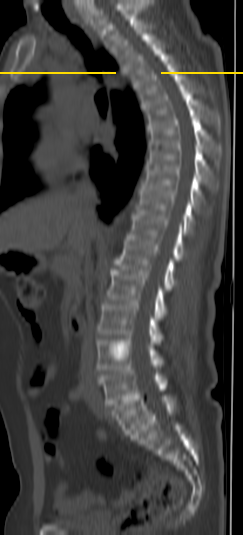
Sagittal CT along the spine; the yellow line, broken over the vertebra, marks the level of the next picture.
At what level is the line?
The slice is at T4.
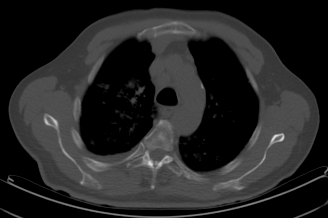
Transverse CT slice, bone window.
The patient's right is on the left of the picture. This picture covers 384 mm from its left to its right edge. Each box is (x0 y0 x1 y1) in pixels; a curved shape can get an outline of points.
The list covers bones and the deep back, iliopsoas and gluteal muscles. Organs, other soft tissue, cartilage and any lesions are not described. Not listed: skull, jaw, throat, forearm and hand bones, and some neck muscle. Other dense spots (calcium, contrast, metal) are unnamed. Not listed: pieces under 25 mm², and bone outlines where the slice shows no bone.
T4 vertebra: (144 122 172 150) and (152 159 171 180). The part of T5 is at outline 147,150 149,151 149,158 154,163 159,162 166,155 170,158 152,167 139,165 129,168 127,166 131,161 141,157 and (169 166 181 175). Left 2nd rib at (248 71 258 92). Left 3rd rib: (250 127 259 147). The left 4th rib is at (221 159 239 174). The left 5th rib is at (174 154 204 180). Right 2nd rib: (88 60 100 82). The right 3rd rib is at (74 98 80 120). Right 4th rib: (72 130 81 148). Right 5th rib: (84 157 111 171) and (128 143 143 158). The sternum is at (154 21 195 36). The left scapula is at outline 279,133 284,135 283,139 273,143 267,149 263,161 241,180 241,188 213,188 216,183 238,178 257,165 272,136. Right scapula at outline 45,114 57,120 63,148 85,172 94,177 98,185 81,183 80,170 63,152 57,131 44,122. Left deep back muscles: (158 169 180 186). Right deep back muscles at (127 167 150 185).